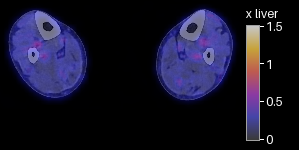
[18F]FDG PET/CT, axial slice; PET fused with CT.
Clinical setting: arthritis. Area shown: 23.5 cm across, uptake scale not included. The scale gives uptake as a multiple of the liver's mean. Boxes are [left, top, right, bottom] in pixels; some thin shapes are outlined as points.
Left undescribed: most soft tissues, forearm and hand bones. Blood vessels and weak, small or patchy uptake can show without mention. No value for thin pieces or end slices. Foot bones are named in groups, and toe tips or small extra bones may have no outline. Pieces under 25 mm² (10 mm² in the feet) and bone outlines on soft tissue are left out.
Lower legs.
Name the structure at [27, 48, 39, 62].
Right fibula.
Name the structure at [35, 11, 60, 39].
Right tibia, mean uptake 0.1 times the liver's.
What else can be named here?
Left tibia: [181, 10, 204, 41]; mean uptake 0.1 times the liver's
Left fibula: [204, 48, 214, 64]